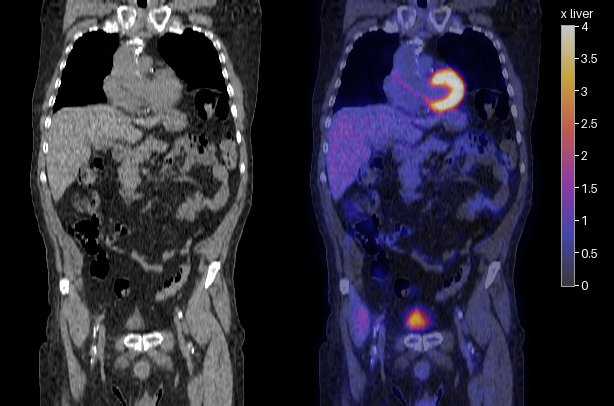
[18F]FDG PET/CT, coronal view; left: CT; right: fused PET/CT.
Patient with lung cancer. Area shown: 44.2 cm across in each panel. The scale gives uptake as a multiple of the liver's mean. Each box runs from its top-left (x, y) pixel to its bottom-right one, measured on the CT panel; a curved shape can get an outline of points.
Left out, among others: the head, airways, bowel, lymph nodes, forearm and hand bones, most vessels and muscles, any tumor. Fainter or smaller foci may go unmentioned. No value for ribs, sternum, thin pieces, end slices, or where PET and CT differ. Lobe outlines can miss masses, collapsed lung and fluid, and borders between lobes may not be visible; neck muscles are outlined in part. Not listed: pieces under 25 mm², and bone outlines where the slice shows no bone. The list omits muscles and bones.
The plane lies in the middle of the trunk.
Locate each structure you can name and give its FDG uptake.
Urinary bladder, (126, 312) to (143, 330), peak uptake 3.2 times the liver's mean. Liver, (47, 106) to (162, 199), here 1.0 times the whole liver's mean. Left lower lobe: (217, 87) to (227, 96). Right middle lobe, (53, 72) to (107, 108), mean uptake 0.2 times the liver's. Left upper lobe (158, 28) to (224, 90): mean uptake 0.2 times the liver's. Right upper lobe (64, 31) to (118, 71): mean uptake 0.2 times the liver's. Pancreas, outline (147, 137) (156, 137) (157, 141) (163, 141) (166, 144) (166, 149) (164, 152) (154, 152) (153, 149) (150, 152) (143, 152) (140, 156) (140, 161) (137, 162) (139, 183) (137, 186) (127, 186) (126, 183) (122, 183) (120, 180) (118, 171) (124, 153) (127, 150) (133, 150) (134, 147) (139, 147) (143, 141) (147, 140), mean uptake 0.8 times the liver's. Stomach (163, 109) to (187, 130): mean uptake 0.7 times the liver's. Left thyroid lobe at (142, 0) to (155, 11). Myocardium, outline (163, 69) (173, 72) (175, 77) (178, 78) (181, 84) (181, 93) (173, 108) (169, 108) (168, 111) (160, 111) (159, 115) (157, 115) (156, 111) (149, 111) (145, 103) (153, 106) (154, 109) (159, 109) (160, 106) (166, 106) (174, 96) (174, 84) (167, 77) (161, 77) (160, 80) (151, 80) (155, 72) (162, 72), over 4 x liver, where the scale ends. The right atrium is at (102, 72) to (139, 111), mean uptake 0.8 times the liver's. Left ventricle, (141, 78) to (173, 108), mean uptake 1.8 times the liver's. The aorta is at (113, 44) to (140, 90), mean uptake 0.7 times the liver's. Left external iliac or femoral artery at (175, 306) to (181, 318). Right external iliac or femoral artery at (93, 315) to (102, 336). Right femoral artery: (90, 347) to (95, 355). Left external iliac or femoral vein: (174, 315) to (183, 346). Right external iliac or femoral vein: (97, 325) to (104, 352). Portal and splenic vein at (93, 137) to (119, 146) and (134, 150) to (149, 155) and (123, 147) to (126, 152). Pulmonary artery, (138, 56) to (151, 71), mean uptake 0.7 times the liver's.